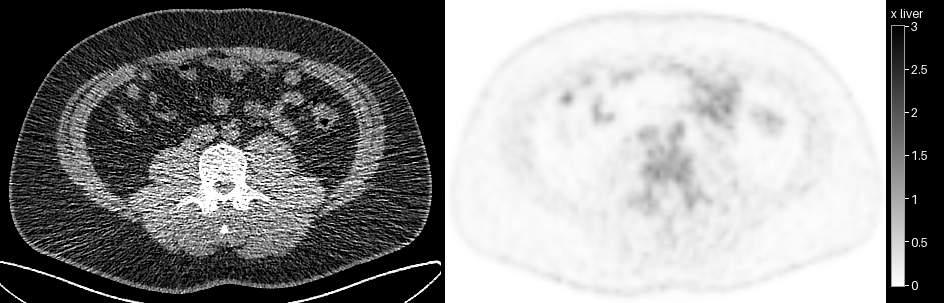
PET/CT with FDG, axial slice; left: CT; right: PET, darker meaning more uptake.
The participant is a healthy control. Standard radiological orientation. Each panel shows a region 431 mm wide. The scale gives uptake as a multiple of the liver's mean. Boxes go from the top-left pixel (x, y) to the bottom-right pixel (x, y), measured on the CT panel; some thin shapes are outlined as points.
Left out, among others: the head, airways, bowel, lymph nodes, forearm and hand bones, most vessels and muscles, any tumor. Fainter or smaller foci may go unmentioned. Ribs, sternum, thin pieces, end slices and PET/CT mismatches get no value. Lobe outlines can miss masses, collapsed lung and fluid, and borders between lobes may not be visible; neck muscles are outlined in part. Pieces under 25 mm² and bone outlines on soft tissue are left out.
Abdomen.
Aorta (221, 123) to (239, 140): mean uptake 0.8 times the liver's. The inferior vena cava is at (192, 125) to (216, 140), mean uptake 0.7 times the liver's. Left deep back muscles, (233, 199) to (303, 255), mean uptake 0.2 times the liver's. Right deep back muscles, (148, 206) to (218, 254), mean uptake 0.2 times the liver's. Left psoas, (248, 135) to (293, 188), mean uptake 0.3 times the liver's. The right psoas is at (151, 142) to (198, 191), mean uptake 0.2 times the liver's. The vertebrae (parts of two levels) are at (180, 144) to (267, 212) and (210, 201) to (216, 209) and (233, 202) to (238, 208) and (222, 226) to (227, 232), mean uptake 0.9 times the liver's.